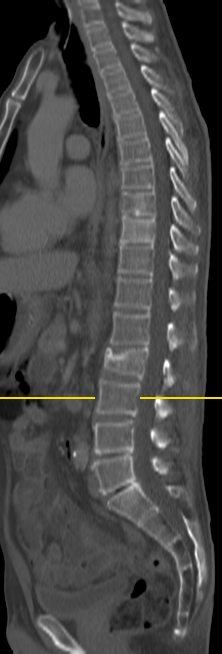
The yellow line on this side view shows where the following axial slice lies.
The line crosses the L3 vertebral body.
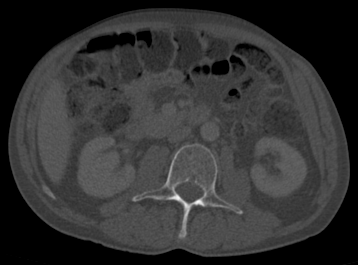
CT, axial slice, bone window.
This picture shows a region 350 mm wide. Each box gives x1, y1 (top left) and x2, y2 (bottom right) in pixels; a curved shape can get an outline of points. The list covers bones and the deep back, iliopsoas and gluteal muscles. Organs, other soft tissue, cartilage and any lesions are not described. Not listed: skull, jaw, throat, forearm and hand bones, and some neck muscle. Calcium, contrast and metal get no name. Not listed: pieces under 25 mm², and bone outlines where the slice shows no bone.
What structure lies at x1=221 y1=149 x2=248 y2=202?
Left psoas muscle.
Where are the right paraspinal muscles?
At x1=106 y1=203 x2=179 y2=245.
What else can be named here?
Right psoas muscle: x1=137 y1=147 x2=167 y2=186
Right rib 12: x1=43 y1=186 x2=54 y2=197
Left paraspinal muscles: x1=191 y1=212 x2=265 y2=246
L3: outline 195,143 207,147 214,157 214,193 226,203 239,207 242,213 235,213 225,206 192,205 185,223 185,236 180,237 184,216 182,203 174,199 132,198 162,187 168,180 175,153 180,147